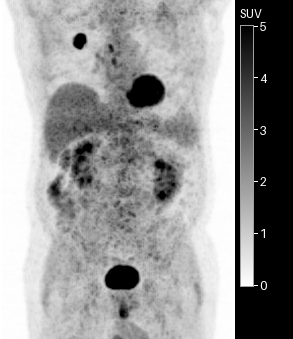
FDG PET maximum intensity projection (MIP), anterior view, from the shoulders to the upper thighs; darker means more uptake.
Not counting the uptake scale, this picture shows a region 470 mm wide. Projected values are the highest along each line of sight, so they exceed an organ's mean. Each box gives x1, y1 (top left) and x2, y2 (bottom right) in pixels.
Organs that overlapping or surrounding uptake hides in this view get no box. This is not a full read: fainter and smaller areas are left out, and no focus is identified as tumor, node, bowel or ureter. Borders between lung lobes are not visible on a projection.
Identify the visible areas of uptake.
[{"structure": "heart", "location": "x1=99 y1=67 x2=166 y2=113", "uptake": "peak over SUV 5, where the scale ends"}, {"structure": "spleen", "location": "x1=144 y1=103 x2=197 y2=150", "uptake": "projected value about SUV 2.2"}, {"structure": "right kidney", "location": "x1=67 y1=136 x2=100 y2=191", "uptake": "peak over SUV 5, where the scale ends"}, {"structure": "left kidney", "location": "x1=147 y1=155 x2=182 y2=206", "uptake": "peak over SUV 5, where the scale ends"}, {"structure": "urinary bladder", "location": "x1=104 y1=263 x2=140 y2=290", "uptake": "peak over SUV 5, where the scale ends"}]
A focus of increased uptake lies in the right lung field, in or next to the right upper lobe, at x1=72 y1=33 x2=85 y2=49; peak over SUV 5, where the scale ends. There is a focus of increased uptake in the chest, near the midline (peak SUV 4.9 in this picture), at x1=107 y1=43 x2=114 y2=53. There is a focus of increased uptake in the chest, near the midline (peak SUV 4.3 in this picture), at x1=110 y1=57 x2=117 y2=65.
Further increased uptake at x1=50 y1=183 x2=60 y2=197 and x1=119 y1=305 x2=127 y2=318 (highest among them: peak over SUV 5, where the scale ends) lies outside the named organs, though on this projection it may overlap them.